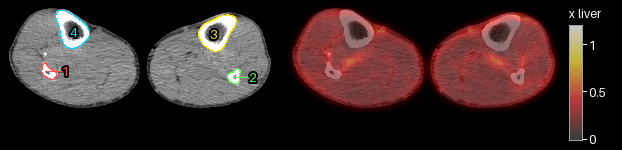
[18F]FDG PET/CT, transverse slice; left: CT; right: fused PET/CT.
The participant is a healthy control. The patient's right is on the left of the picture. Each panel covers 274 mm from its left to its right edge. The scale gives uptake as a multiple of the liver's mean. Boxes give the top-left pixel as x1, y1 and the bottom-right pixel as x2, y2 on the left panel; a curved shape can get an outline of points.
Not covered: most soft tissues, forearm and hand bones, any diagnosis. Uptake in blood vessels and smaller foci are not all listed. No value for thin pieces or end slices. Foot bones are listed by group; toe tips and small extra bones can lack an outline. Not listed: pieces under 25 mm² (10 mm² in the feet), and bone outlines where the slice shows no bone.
The slice passes through the lower legs.
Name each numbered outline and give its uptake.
1: right fibula
2: left fibula
3: left tibia, mean uptake 0.1 times the liver's
4: right tibia, mean uptake 0.1 times the liver's